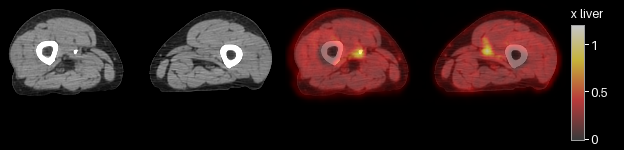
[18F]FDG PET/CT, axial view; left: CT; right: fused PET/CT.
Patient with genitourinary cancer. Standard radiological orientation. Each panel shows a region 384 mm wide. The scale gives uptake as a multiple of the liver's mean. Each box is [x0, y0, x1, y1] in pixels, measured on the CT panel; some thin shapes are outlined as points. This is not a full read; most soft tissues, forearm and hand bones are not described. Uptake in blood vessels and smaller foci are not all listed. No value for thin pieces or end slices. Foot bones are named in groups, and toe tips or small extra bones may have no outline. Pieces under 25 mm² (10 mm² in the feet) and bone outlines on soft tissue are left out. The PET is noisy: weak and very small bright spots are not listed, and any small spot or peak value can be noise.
Thighs.
| Structure | Location | Uptake |
|---|---|---|
| left femur | [220, 44, 242, 68] | mean uptake 0.1 times the liver's |
| right femur | [36, 41, 57, 64] | mean uptake 0.2 times the liver's |